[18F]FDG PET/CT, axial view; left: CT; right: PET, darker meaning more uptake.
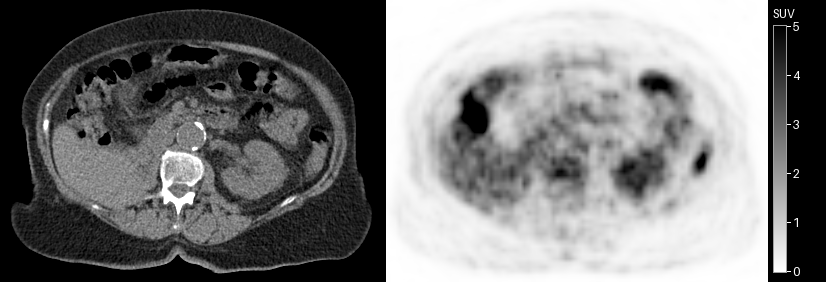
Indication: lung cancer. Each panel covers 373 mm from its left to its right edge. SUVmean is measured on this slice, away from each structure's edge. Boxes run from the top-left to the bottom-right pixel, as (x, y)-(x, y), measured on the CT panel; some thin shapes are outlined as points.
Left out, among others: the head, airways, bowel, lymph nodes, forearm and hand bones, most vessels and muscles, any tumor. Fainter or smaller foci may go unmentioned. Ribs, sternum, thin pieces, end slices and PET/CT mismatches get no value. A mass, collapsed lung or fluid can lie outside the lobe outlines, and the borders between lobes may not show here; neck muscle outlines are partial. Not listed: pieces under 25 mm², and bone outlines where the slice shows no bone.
The slice passes through the abdomen.
On this slice:
- Left kidney: (222, 140)-(284, 198); SUVmean 3.4, above the liver
- Liver: (51, 125)-(143, 208); SUVmean 2.9
- Pancreas: (147, 112)-(174, 142); SUVmean 2.6, similar to the liver
- Stomach: (167, 45)-(220, 67); SUVmean 1.2, below the liver
- Aorta: (176, 120)-(206, 148); SUVmean 2.2, below the liver
- Inferior vena cava: (153, 132)-(174, 150)
- Left deep back muscles: (184, 203)-(243, 242); SUVmean 0.8
- Right deep back muscles: (116, 203)-(174, 236); SUVmean 1.0
- Left psoas: (204, 168)-(214, 190)
- Right psoas: (142, 166)-(155, 188)
- Vertebra: (158, 151)-(203, 213); SUVmean 3.7
- Left rib: (282, 197)-(295, 204)
Increased uptake in or close to the left kidney lies at (234, 162)-(248, 174) and (241, 175)-(259, 190); highest among them: peak SUV 4.8 in this picture.
There is increased uptake outside the named organs at (257, 77)-(284, 92) and (310, 153)-(319, 169) (brightest of these: peak above SUV 5, the top of the scale). Uptake is also increased at (74, 90)-(101, 138) (peak above SUV 5, the top of the scale).